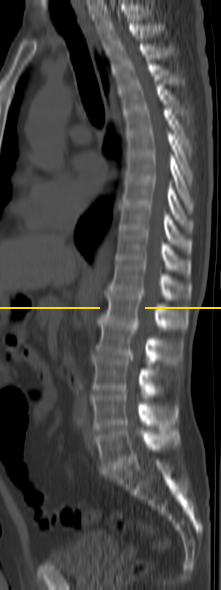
The yellow line on this side view shows where the following axial slice lies.
The slice is at L1.
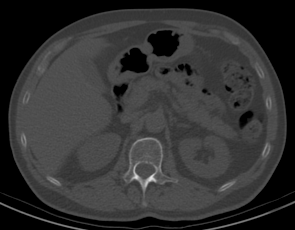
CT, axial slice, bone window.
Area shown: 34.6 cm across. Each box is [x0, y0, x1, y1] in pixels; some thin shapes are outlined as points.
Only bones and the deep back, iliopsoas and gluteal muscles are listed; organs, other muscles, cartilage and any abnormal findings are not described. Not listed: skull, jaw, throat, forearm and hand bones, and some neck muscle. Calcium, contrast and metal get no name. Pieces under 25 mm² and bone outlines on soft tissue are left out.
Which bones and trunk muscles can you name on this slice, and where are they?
L1 vertebra: [123, 137, 176, 192]. Left 8th rib at [255, 63, 263, 77]. The left 9th rib is at [266, 96, 271, 108]. Left 10th rib: [262, 143, 270, 156]. The left 11th rib is at [218, 181, 235, 191]. Right 9th rib at [23, 91, 28, 103]. Right 10th rib: [21, 133, 25, 146]. The right 11th rib is at [47, 176, 59, 185]. The left deep back muscles are at [148, 183, 209, 209]. The right deep back muscles are at [74, 183, 139, 208]. Left psoas: [167, 155, 173, 171]. Right psoas: [117, 156, 124, 168].